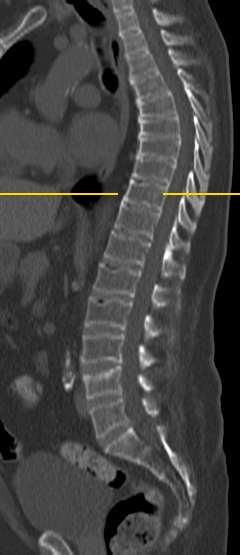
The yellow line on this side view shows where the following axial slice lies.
The line crosses the T10 vertebral body.
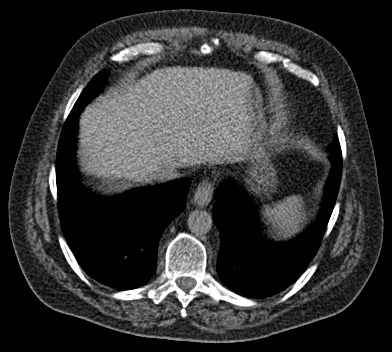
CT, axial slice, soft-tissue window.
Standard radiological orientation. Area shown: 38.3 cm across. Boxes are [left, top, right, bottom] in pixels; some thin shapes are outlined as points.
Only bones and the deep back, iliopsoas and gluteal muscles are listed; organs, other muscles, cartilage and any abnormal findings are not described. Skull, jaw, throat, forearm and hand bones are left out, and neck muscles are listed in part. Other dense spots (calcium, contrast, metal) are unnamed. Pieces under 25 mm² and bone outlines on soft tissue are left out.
| Structure | Location |
|---|---|
| part of T9 | [176, 294, 197, 305] |
| T10 | [151, 234, 217, 302] |
| left rib 7 | [338, 126, 346, 158] |
| left rib 8 | [325, 205, 338, 236] |
| left rib 9 | [281, 268, 314, 301] |
| left rib 10 | outline 206,275 226,291 250,300 253,304 236,304 220,298 205,281 |
| right rib 7 | [64, 89, 80, 121] |
| right rib 8 | [50, 168, 56, 201] |
| right rib 9 | [61, 239, 90, 285] |
| right rib 10 | [114, 286, 146, 298] and [148, 289, 155, 296] and [159, 275, 164, 283] |
| left paraspinal muscles | [190, 299, 241, 325] |
| right paraspinal muscles | [125, 299, 177, 319] |